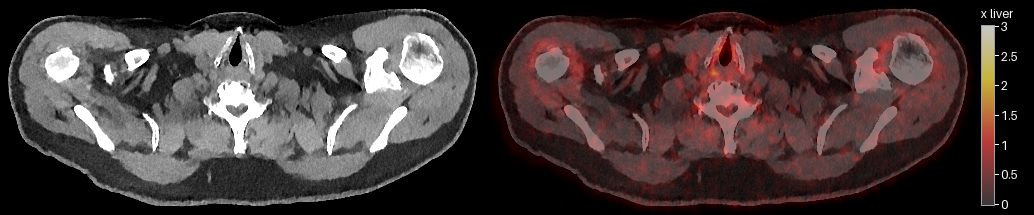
FDG PET/CT, axial view; CT on the left, PET fused with CT on the right.
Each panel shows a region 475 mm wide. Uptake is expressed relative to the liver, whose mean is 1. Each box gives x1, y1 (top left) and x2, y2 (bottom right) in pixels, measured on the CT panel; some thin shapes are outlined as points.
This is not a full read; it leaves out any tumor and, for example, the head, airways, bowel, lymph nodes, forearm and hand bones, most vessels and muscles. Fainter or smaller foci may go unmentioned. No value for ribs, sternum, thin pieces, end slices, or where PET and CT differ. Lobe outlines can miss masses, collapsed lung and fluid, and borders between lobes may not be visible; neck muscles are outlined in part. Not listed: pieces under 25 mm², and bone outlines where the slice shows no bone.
The slice passes through the lower neck.
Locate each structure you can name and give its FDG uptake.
Left thyroid lobe: x1=257 y1=54 x2=263 y2=68. The left deep back muscles (part) are at x1=246 y1=119 x2=281 y2=152, mean uptake 0.3 times the liver's. Right deep back muscles (part), x1=194 y1=121 x2=230 y2=152, mean uptake 0.5 times the liver's. Left clavicle at x1=320 y1=43 x2=343 y2=61. Right clavicle x1=126 y1=48 x2=151 y2=68: mean uptake 0.2 times the liver's. The left humerus is at x1=398 y1=32 x2=445 y2=85, mean uptake 0.1 times the liver's. Right humerus x1=42 y1=40 x2=82 y2=85: mean uptake 0.2 times the liver's. Left scapula, x1=366 y1=48 x2=406 y2=94 and outline 398,106 406,109 405,116 396,122 386,135 385,147 369,154 373,141 383,130 393,109 and x1=329 y1=109 x2=352 y2=153, mean uptake 0.3 times the liver's. Right scapula outline 75,106 84,106 91,112 101,130 113,143 116,149 114,153 100,145 95,132 75,113 and x1=85 y1=55 x2=116 y2=87 and x1=149 y1=123 x2=156 y2=148: mean uptake 0.3 times the liver's. Cervical vertebrae (parts of two levels), x1=222 y1=83 x2=238 y2=91 and outline 220,86 227,90 228,95 234,96 250,90 257,103 270,99 262,114 251,117 245,124 242,132 244,146 236,151 230,123 213,112 208,114 210,107 203,102 205,96 218,103, mean uptake 0.4 times the liver's.